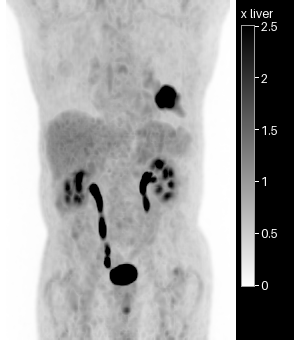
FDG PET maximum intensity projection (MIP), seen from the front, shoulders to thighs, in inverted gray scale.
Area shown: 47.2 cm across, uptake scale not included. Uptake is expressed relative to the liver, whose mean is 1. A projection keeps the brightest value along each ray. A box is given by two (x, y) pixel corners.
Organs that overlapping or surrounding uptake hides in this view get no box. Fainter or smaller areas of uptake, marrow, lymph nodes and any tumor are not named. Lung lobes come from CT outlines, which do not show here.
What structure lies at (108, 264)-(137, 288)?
Urinary bladder, peak above 2.5 times the liver's mean, the top of the scale.
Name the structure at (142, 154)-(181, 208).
Left kidney, peak above 2.5 times the liver's mean, the top of the scale.
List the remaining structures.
Liver: (45, 112)-(135, 183); projected value about 1.1 x the liver's mean
Spleen: (137, 118)-(191, 160); projected value about 0.9 x the liver's mean
Right kidney: (55, 164)-(95, 215); peak above 2.5 times the liver's mean, the top of the scale
Focal uptake in the left lung field, in or next to the left lower lobe, at (154, 85)-(180, 110): peak above 2.5 times the liver's mean, the top of the scale.
Further areas of uptake project over the abdomen or pelvis at (98, 217)-(106, 238) and (103, 244)-(110, 268); brightest of these: peak above 2.5 times the liver's mean, the top of the scale.